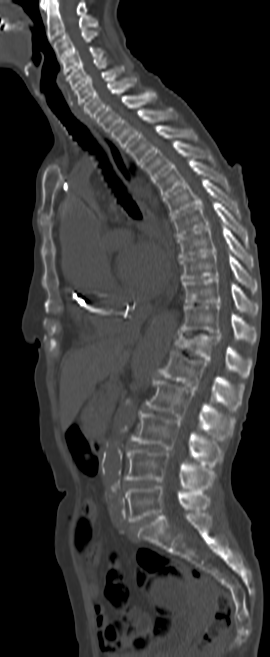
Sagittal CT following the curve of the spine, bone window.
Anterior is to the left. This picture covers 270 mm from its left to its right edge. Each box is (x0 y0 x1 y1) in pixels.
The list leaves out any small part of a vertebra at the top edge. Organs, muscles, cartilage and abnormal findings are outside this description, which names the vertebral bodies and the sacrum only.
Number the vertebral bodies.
Vertebral bodies, top to bottom:
- C2: (45 0 64 41) (only partly shown)
- C3: (54 37 71 54)
- C4: (62 51 79 68)
- C5: (68 69 85 85)
- C6: (77 81 92 98)
- C7: (84 97 102 115)
- T1: (98 110 118 129)
- T2: (112 123 135 144)
- T3: (128 138 151 161)
- T4: (143 154 167 177)
- T5: (157 169 183 192)
- T6: (165 188 197 212)
- T7: (175 208 206 233)
- T8: (180 230 213 254)
- T9: (183 255 216 278)
- T10: (185 279 219 304)
- T11: (185 306 217 329)
- T12: (176 335 216 357)
- L1: (163 351 203 388)
- L2: (149 381 190 415)
- L3: (138 414 178 446)
- L4: (128 450 166 479)
- L5: (127 487 161 518)
- Sacrum and coccyx: (137 513 251 644)